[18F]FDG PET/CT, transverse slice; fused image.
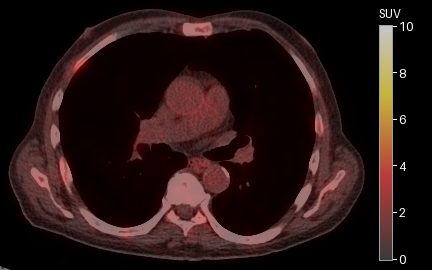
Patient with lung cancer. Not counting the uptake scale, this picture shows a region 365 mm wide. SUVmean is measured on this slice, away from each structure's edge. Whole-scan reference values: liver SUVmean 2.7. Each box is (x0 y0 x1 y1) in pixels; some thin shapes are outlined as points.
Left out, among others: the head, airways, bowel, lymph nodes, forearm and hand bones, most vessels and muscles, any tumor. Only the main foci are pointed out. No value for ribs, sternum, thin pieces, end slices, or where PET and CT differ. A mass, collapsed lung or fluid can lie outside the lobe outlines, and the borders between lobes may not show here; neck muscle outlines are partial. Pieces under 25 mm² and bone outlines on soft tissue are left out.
The slice passes through the chest.
Structures:
- Left lower lobe: (212 159 304 234); SUVmean about 0.4, well below the liver
- Right lower lobe: (63 139 185 226); SUVmean about 0.4, well below the liver
- Right middle lobe: (69 110 127 143)
- Left upper lobe: (189 30 314 174); SUVmean about 0.3, well below the liver
- Right upper lobe: (60 33 202 143); SUVmean about 0.3, well below the liver
- Aorta: (166 78 202 114) and (203 165 230 194); SUVmean about 1.7, below the liver
- Pulmonary artery: (143 84 228 143) and (241 147 253 161); SUVmean about 1.6, below the liver
- Left deep back muscles: (191 227 220 246); SUVmean about 1.1
- Right deep back muscles: (151 224 180 243); SUVmean about 1.0
- Left scapula: (304 170 344 216)
- Right scapula: (31 168 72 217)
- Sternum: (182 23 211 35)
- Vertebrae (parts of two levels): (166 173 205 204) and (168 212 176 217) and (192 213 204 220) and (171 218 205 234)
- Right ribs: (75 36 114 67) and (52 90 62 110) and (51 125 59 147) and (60 159 71 194) and outline 164,199 169,208 142,234 118,235 101,231 83,214 90,213 114,227 135,227 155,216 161,210
- Left ribs: (292 56 314 90) and (315 115 322 135) and (309 151 317 174) and (295 185 310 212) and outline 205,200 212,217 235,235 259,235 274,228 279,228 279,231 268,240 257,243 226,239 215,231 203,213 201,206